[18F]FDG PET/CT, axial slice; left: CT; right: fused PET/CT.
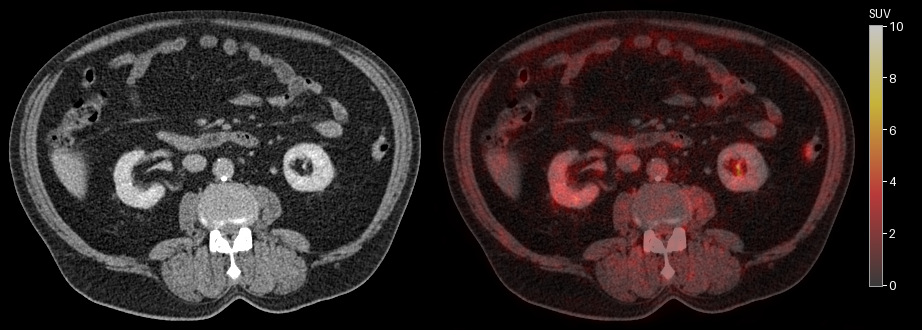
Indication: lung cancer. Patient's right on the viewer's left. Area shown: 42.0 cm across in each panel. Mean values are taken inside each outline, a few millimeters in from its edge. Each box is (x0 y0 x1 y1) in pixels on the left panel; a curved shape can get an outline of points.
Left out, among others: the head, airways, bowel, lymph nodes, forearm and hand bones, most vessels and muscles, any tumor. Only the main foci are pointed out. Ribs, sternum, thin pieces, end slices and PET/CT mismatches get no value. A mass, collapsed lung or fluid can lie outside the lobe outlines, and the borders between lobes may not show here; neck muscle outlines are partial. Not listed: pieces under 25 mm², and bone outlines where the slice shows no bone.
Abdomen.
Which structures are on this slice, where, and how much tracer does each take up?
Left kidney, (283 144 333 191), SUVmean 1.6. Right kidney, (114 150 164 207), SUVmean 2.7. Liver: (51 148 85 197). Aorta (212 158 233 180): SUVmean 2.0. Inferior vena cava (183 155 205 171): SUVmean 1.7. Left deep back muscles (240 239 302 291): SUVmean 1.2. Right deep back muscles (165 250 225 297): SUVmean 1.3. Left psoas, (255 187 279 224), SUVmean 2.0. The right psoas is at (180 193 196 232), SUVmean 1.5. The vertebrae (parts of two levels) are at (240 227 251 249) and (209 230 219 251) and (234 236 245 251) and (215 238 230 252) and (228 259 239 275).
Increased uptake in or close to the left kidney lies at (300 164 308 176); peak SUV 5.2 in this picture.